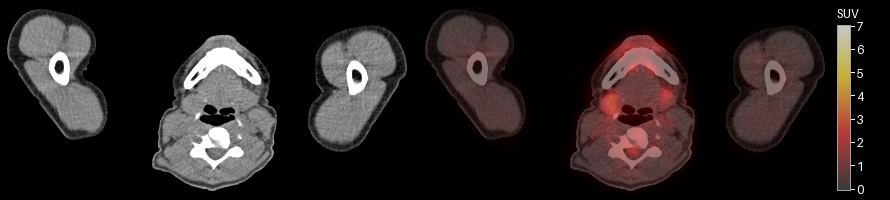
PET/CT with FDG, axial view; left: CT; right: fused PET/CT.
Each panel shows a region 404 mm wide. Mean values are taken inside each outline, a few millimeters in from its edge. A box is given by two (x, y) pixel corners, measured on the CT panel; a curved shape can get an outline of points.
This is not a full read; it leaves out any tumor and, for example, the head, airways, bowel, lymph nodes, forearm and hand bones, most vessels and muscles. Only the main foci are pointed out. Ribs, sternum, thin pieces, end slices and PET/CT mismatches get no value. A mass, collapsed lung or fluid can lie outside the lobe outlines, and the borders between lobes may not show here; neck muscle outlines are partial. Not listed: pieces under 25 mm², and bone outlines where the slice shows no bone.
Level of the middle cervical spine.
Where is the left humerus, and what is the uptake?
At (347, 60)-(367, 94); SUVmean 0.4.
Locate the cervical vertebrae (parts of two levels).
At (209, 128)-(228, 144) and outline (203, 136) (207, 136) (208, 141) (213, 145) (204, 148) (204, 152) (212, 161) (219, 161) (235, 147) (242, 152) (239, 155) (226, 156) (214, 167) (202, 156) (191, 155) (194, 144) (201, 144).
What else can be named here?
Right humerus: (49, 52)-(69, 85); SUVmean 0.4
There is a focus of increased uptake at the level of the middle of the neck, right of the midline, in front of the spine (peak SUV 3.1 in this picture), at (187, 94)-(198, 114).